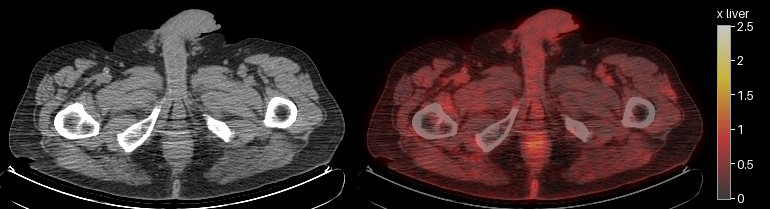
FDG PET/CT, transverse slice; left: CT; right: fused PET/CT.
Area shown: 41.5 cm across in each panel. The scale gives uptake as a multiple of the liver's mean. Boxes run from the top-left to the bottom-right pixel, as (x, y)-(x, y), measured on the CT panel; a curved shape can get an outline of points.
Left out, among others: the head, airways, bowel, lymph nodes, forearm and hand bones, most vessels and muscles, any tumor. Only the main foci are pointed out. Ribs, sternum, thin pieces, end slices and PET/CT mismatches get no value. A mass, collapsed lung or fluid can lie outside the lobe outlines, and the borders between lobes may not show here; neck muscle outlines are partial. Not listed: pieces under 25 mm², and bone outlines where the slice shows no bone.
Pelvis.
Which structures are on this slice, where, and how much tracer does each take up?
The left gluteus maximus is at (207, 138)-(295, 182), mean uptake 0.4 times the liver's. Right gluteus maximus, (52, 145)-(148, 184), mean uptake 0.5 times the liver's. The right iliopsoas is at (80, 93)-(91, 106). The left inferior pubic (ischiopubic) ramus and ischium are at (205, 115)-(233, 141). Right inferior pubic (ischiopubic) ramus and ischium, outline (158, 104) (160, 108) (148, 135) (134, 149) (126, 151) (117, 140) (118, 133) (147, 118), mean uptake 0.2 times the liver's. Left femur, (263, 97)-(296, 127), mean uptake 0.2 times the liver's. Right femur, (54, 103)-(98, 139), mean uptake 0.3 times the liver's.